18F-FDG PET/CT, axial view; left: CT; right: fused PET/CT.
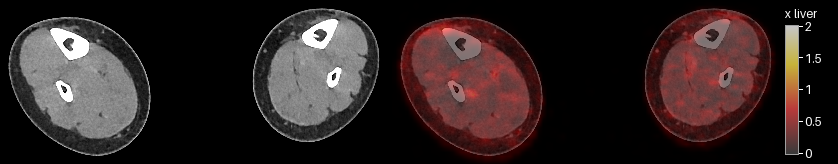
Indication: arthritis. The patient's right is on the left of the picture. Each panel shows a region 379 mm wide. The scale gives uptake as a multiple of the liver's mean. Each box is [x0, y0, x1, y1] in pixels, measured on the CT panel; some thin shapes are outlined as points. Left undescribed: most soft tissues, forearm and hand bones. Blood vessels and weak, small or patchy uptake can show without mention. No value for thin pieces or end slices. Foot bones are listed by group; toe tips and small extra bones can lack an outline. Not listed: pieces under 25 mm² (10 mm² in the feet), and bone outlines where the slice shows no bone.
Lower legs.
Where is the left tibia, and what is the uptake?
At [302, 19, 337, 48]; mean uptake 0.1 times the liver's.
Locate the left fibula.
At [327, 68, 341, 87].
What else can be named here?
Right tibia: [50, 28, 89, 61]; mean uptake 0.1 times the liver's
Right fibula: [57, 80, 73, 102]